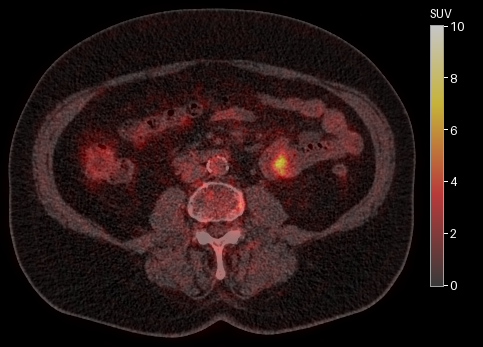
FDG PET/CT, transverse slice; PET fused with CT.
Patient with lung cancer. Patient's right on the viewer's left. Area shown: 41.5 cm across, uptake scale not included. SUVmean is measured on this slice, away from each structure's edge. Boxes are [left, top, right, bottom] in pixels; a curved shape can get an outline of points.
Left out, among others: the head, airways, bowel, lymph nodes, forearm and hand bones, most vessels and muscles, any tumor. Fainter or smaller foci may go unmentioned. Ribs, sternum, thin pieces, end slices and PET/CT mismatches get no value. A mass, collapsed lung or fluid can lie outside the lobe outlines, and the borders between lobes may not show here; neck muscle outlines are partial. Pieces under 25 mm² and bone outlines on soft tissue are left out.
Abdominal level.
Aorta, [207, 156, 227, 175], SUVmean about 2.2. The inferior vena cava is at [182, 164, 204, 181], SUVmean about 1.5. Left deep back muscles, [228, 236, 292, 294], SUVmean about 0.9. Right deep back muscles [148, 246, 213, 295]: SUVmean about 0.8. Left psoas [247, 186, 282, 226]: SUVmean about 0.9. The right psoas is at [150, 189, 184, 232], SUVmean about 1.0. The vertebra is at [187, 182, 244, 221] and outline 230,232 238,234 236,241 222,246 221,265 224,275 217,278 216,252 210,243 200,243 199,236 200,233 206,233 211,238 219,239, SUVmean about 2.0.
Further areas of uptake in the abdomen or pelvis: [272, 153, 286, 175]; peak SUV 7.6 in this picture.